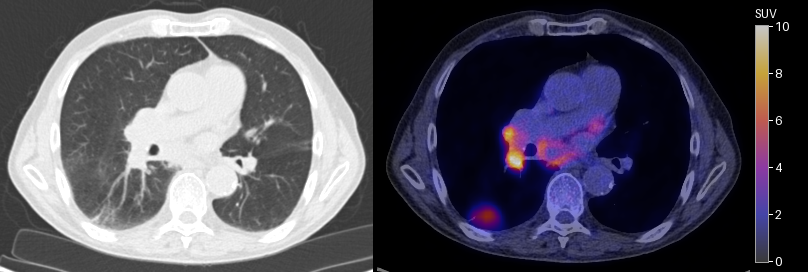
[18F]FDG PET/CT, axial view (lung window); left: CT; right: fused PET/CT.
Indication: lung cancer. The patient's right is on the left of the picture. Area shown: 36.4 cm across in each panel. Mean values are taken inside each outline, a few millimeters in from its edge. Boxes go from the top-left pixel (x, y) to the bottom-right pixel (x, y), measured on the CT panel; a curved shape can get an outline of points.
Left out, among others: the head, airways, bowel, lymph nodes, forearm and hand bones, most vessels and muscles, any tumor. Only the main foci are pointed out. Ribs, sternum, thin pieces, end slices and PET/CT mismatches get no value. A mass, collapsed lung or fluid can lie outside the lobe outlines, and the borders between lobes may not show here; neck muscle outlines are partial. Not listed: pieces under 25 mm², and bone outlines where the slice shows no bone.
The slice passes through the chest.
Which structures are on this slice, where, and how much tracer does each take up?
On this slice:
- Left lower lobe: (213, 149) to (312, 231) and (220, 149) to (233, 156); SUVmean 0.4
- Right lower lobe: (67, 151) to (176, 230); SUVmean 0.6
- Left upper lobe: (200, 35) to (312, 157); SUVmean 0.3
- Right upper lobe: (60, 37) to (207, 173); SUVmean 0.3
- Aorta: (167, 72) to (203, 110) and (207, 165) to (235, 196); SUVmean 1.7
- Pulmonary artery: outline (216, 66) (232, 69) (241, 78) (243, 90) (238, 104) (229, 113) (204, 122) (189, 133) (142, 144) (140, 132) (148, 126) (167, 125) (174, 118) (195, 114) (204, 107) (207, 99) (205, 75) and (248, 160) to (255, 167); SUVmean 1.5
- Left deep back muscles: (191, 235) to (235, 253); SUVmean 0.8
- Right deep back muscles: (140, 234) to (179, 251); SUVmean 0.8
- Left scapula: outline (345, 162) (348, 163) (347, 170) (332, 186) (326, 196) (320, 199) (320, 195) (334, 171)
- Right scapula: (24, 165) to (47, 189)
- Sternum: (169, 21) to (210, 35)
- Vertebrae (parts of two levels): (154, 174) to (213, 238) and (182, 237) to (190, 247); SUVmean 2.0
- Right ribs: (59, 65) to (75, 97) and (51, 123) to (58, 151) and (56, 171) to (69, 204) and (83, 223) to (116, 241)
- Left ribs: (259, 38) to (274, 48) and (304, 77) to (316, 107) and (313, 132) to (321, 156) and (304, 172) to (315, 204) and (259, 222) to (293, 241)
There is a focus of increased uptake in the right lung field, in or next to the right lower lobe (peak above SUV 10, the top of the scale), at (124, 123) to (149, 172). A focus of increased uptake lies in the chest, near the midline, next to the right lower lobe and the pulmonary artery, at (158, 139) to (193, 169); peak SUV 6.4 in this picture. There is a focus of increased uptake in the right lung field, in or next to the right lower lobe (peak SUV 6.1 in this picture), at (94, 206) to (122, 228).